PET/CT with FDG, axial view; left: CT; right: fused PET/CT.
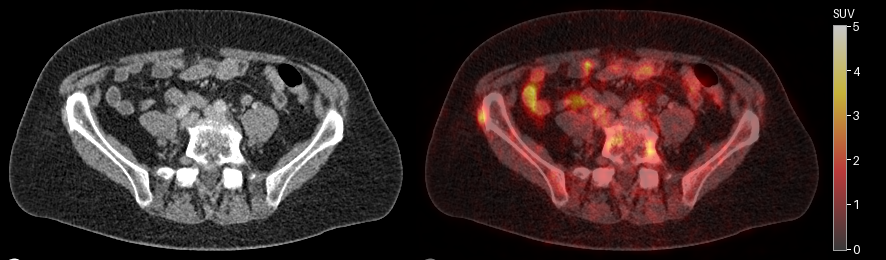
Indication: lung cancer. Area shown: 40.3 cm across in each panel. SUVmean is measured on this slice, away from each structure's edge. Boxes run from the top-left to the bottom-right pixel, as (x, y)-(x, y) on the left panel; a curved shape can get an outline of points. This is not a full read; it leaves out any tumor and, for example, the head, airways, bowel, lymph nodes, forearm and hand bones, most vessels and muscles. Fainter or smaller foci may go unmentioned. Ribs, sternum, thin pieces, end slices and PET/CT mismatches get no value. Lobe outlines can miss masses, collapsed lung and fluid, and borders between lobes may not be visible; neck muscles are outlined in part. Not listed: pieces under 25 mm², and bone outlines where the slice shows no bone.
Lower abdomen, at the iliac crests.
Outlined structures:
- Left iliac artery: (214, 100)-(230, 114)
- Right iliac artery: (175, 103)-(190, 118)
- Left common iliac vein: (205, 106)-(224, 119)
- Right iliac vein: (180, 114)-(196, 130)
- Left deep back muscles: (217, 191)-(264, 222); SUVmean about 0.9
- Right deep back muscles: (157, 186)-(204, 221); SUVmean about 0.7
- Left gluteus medius: outline (325, 148) (331, 148) (327, 164) (302, 187) (286, 193) (292, 177); SUVmean about 0.6
- Right gluteus medius: outline (71, 134) (80, 135) (114, 163) (127, 177) (130, 190) (84, 161) (72, 147); SUVmean about 0.7
- Left psoas: (241, 108)-(276, 142); SUVmean about 0.8
- Right psoas: (141, 112)-(176, 142); SUVmean about 0.9
- Right iliacus: (108, 135)-(134, 159)
- Left ilium: outline (331, 106) (342, 117) (341, 139) (317, 151) (298, 168) (285, 183) (276, 207) (268, 205) (266, 179) (311, 144); SUVmean about 1.1
- Right ilium: outline (78, 89) (85, 92) (91, 118) (103, 138) (129, 162) (147, 171) (151, 201) (144, 207) (138, 204) (134, 186) (123, 169) (83, 134) (69, 127) (66, 102); SUVmean about 1.1
- Sacrum: (157, 168)-(193, 179)
- Vertebra: (186, 125)-(244, 164) and (225, 177)-(239, 188) and (183, 180)-(191, 185); SUVmean about 1.8